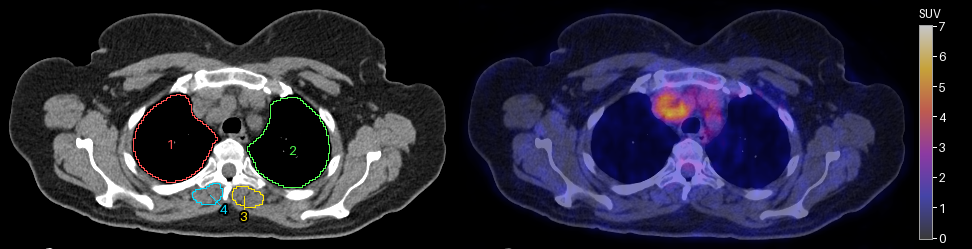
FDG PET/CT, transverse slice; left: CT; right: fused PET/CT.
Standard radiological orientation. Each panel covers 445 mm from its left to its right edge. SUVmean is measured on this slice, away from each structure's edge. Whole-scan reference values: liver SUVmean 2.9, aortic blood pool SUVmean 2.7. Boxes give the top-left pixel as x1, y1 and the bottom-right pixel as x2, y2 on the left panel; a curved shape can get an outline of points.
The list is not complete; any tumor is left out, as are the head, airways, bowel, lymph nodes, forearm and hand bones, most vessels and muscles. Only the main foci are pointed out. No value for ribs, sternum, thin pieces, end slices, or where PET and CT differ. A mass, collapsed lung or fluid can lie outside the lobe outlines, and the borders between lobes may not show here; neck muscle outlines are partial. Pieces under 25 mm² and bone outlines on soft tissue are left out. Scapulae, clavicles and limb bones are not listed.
Chest.
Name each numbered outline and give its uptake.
1: right upper lobe, SUVmean about 0.7, well below the liver
2: left upper lobe, SUVmean about 0.8, well below the liver
3: left deep back muscles, SUVmean about 0.9
4: right deep back muscles, SUVmean about 1.2
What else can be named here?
Sternum: x1=201 y1=67 x2=265 y2=89
Vertebrae (parts of two levels): x1=215 y1=138 x2=242 y2=157 and outline 230,160 240,160 243,174 254,178 260,184 260,187 255,188 249,183 233,182 236,166 and x1=198 y1=161 x2=226 y2=187 and x1=224 y1=184 x2=231 y2=197
Right ribs: x1=170 y1=75 x2=195 y2=93 and x1=129 y1=109 x2=143 y2=128 and x1=126 y1=154 x2=135 y2=173 and outline 212,158 215,162 214,168 196,183 172,193 159,193 153,188 188,180 203,170
Left ribs: x1=278 y1=83 x2=292 y2=97 and x1=320 y1=109 x2=332 y2=131 and x1=327 y1=157 x2=339 y2=176 and x1=244 y1=159 x2=264 y2=184 and x1=286 y1=191 x2=311 y2=199
A focus of increased uptake lies in the chest, right of the midline, at x1=199 y1=95 x2=228 y2=118; peak SUV 5.7 in this picture.